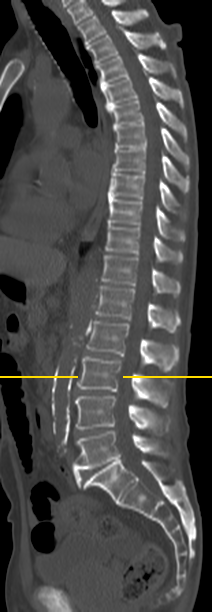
Sagittal CT along the spine; the yellow line, broken over the vertebra, marks the level of the next picture.
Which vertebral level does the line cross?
Level: L3.
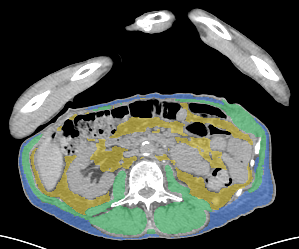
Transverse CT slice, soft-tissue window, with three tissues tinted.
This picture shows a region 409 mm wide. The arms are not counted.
Cross-sectional areas at the third lumbar vertebra:
Blue: subcutaneous fat, 56 cm²
Green: skeletal muscle, 105 cm²
Yellow: visceral fat, 94 cm²